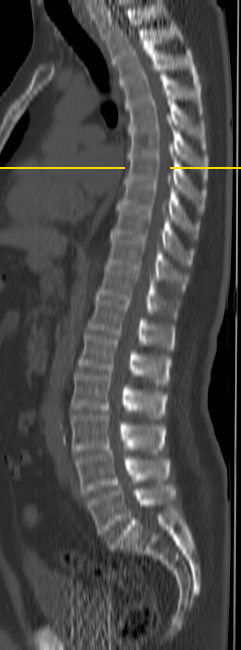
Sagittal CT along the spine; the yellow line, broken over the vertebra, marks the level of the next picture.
The line crosses the T7 vertebral body.
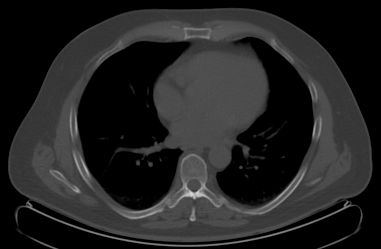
Axial CT, bone window.
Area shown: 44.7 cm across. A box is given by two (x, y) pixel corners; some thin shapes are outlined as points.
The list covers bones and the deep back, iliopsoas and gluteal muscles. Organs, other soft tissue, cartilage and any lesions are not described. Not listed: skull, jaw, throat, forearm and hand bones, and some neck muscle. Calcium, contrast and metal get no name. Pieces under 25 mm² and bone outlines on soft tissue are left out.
Labeled structures:
Part of T6: (190, 207)-(195, 220)
T7: (168, 154)-(221, 207)
Left rib 4: (271, 41)-(293, 62)
Left rib 5: (309, 82)-(316, 102)
Left rib 6: (312, 117)-(321, 141)
Left rib 7: outline (303, 168) (306, 168) (295, 188) (280, 203) (264, 213) (249, 214) (232, 210) (220, 197) (243, 210) (260, 208) (280, 195)
Right rib 4: (95, 43)-(119, 66)
Right rib 5: (70, 109)-(80, 146)
Right rib 6: outline (73, 153) (80, 156) (97, 190) (92, 189) (81, 175)
Right rib 7: outline (176, 179) (179, 184) (161, 211) (136, 218) (129, 218) (117, 212) (117, 210) (139, 212) (155, 206) (172, 190)
Sternum: (183, 27)-(211, 38)
Right scapula: (50, 170)-(79, 192)
Left paraspinal muscles: (197, 200)-(227, 220)
Right paraspinal muscles: (165, 199)-(190, 219)